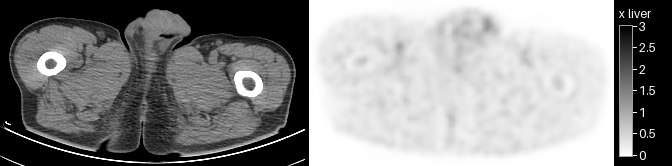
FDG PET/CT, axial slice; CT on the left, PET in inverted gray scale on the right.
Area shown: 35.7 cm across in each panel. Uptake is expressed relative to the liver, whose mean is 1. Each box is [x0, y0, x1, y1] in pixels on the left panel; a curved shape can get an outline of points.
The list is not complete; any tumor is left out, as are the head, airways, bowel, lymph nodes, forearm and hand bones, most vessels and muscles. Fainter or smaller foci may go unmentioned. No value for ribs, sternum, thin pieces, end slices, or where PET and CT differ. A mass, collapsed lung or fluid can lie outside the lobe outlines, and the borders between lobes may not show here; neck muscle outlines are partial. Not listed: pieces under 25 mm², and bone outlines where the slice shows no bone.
Level of the upper thighs, below the pelvic bones.
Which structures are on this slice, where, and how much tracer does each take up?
The left gluteus maximus is at [180, 104, 255, 143], mean uptake 0.3 times the liver's. The right gluteus maximus is at [42, 91, 87, 130], mean uptake 0.3 times the liver's. Left femur, [234, 70, 262, 96], mean uptake 0.4 times the liver's. The right femur is at [37, 51, 65, 75], mean uptake 0.4 times the liver's.